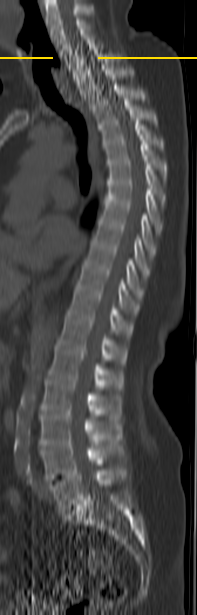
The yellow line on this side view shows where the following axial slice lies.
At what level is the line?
The line runs through the body of C5.
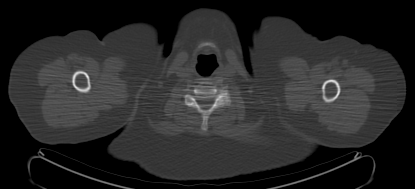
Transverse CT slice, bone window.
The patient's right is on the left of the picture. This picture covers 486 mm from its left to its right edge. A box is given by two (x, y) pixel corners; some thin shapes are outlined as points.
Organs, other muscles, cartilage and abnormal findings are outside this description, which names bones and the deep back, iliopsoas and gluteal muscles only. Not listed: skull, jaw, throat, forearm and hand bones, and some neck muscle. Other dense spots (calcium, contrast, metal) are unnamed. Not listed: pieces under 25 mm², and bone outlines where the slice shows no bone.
[{"structure": "C5 vertebra", "location": "(184, 80)-(227, 97)"}, {"structure": "part of C6", "location": "outline (225, 91) (230, 103) (216, 107) (208, 115) (206, 128) (202, 129) (202, 114) (195, 107) (187, 105) (184, 96) (189, 94) (202, 110) (207, 110) (213, 105) (216, 97)"}, {"structure": "left humerus", "location": "(322, 79)-(340, 103)"}, {"structure": "right humerus", "location": "(72, 70)-(90, 93)"}, {"structure": "left deep back muscles (part)", "location": "(210, 112)-(229, 130)"}, {"structure": "right deep back muscles (part)", "location": "(178, 112)-(196, 127)"}]